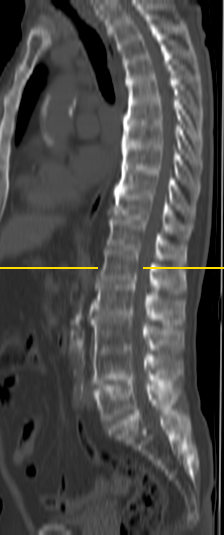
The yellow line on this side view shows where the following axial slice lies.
The line crosses the L1 vertebral body.
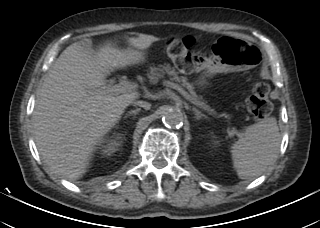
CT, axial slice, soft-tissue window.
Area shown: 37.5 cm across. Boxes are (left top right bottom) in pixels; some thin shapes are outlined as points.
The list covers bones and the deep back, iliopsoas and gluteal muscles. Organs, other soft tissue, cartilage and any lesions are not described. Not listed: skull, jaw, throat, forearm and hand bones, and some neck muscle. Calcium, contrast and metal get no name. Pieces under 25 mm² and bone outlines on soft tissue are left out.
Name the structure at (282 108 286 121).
Left 9th rib.
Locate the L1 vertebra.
Outline 154,129 163,129 175,135 178,145 175,163 188,173 174,180 170,173 163,172 159,180 162,196 158,195 157,175 153,171 149,171 143,179 133,173 127,174 142,162 140,148 143,139 149,130.
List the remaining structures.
Right 12th rib: (107 181 120 188)
Right 9th rib: (27 95 33 113)
Left 12th rib: (200 183 217 190)
Right 10th rib: (29 140 38 160)
Left 10th rib: (281 134 287 152)
Left 11th rib: (248 176 264 188)
Left deep back muscles: (165 179 218 206)
Right 11th rib: (61 180 78 191)
Right deep back muscles: (95 180 153 206)